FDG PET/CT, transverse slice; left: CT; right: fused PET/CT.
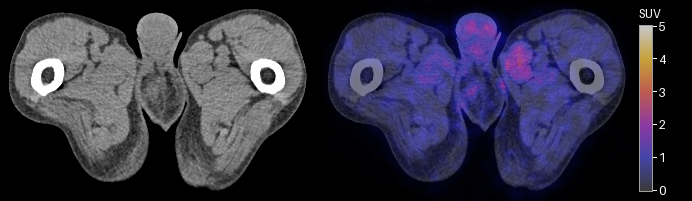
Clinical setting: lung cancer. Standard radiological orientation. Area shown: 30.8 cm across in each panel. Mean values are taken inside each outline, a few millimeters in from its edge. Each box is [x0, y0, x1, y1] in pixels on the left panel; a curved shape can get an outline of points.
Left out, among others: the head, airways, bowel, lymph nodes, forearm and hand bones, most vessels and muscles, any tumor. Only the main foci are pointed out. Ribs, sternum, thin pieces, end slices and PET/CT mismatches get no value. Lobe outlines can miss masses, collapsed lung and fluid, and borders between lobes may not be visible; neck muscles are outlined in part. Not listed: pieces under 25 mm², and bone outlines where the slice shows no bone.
Level of the upper thighs, below the pelvic bones.
| Structure | Location | Uptake |
|---|---|---|
| left gluteus maximus | [226, 102, 275, 161] | SUVmean 0.6 |
| left femur | [251, 58, 284, 94] | SUVmean 0.2 |
| right femur | [31, 58, 63, 95] | SUVmean 0.3 |